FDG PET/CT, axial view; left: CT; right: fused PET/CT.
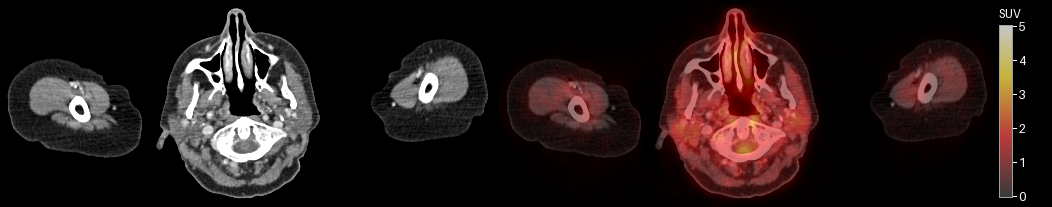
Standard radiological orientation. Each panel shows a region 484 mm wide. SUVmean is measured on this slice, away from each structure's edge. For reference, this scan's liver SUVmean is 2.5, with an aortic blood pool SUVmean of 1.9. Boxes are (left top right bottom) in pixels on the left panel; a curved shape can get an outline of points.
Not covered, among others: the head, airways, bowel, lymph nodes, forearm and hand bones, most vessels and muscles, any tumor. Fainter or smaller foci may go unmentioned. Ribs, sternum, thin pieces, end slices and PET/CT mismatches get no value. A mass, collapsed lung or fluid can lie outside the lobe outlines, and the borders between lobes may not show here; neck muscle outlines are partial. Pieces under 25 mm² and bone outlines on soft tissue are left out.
Level of the upper cervical spine.
| Structure | Location | Uptake |
|---|---|---|
| left humerus | (419 73 437 102) | SUVmean 0.7 |
| right humerus | (69 96 89 121) | SUVmean 0.8 |
| cervical vertebrae (parts of two levels) | (213 118 285 162) and (239 126 248 137) | SUVmean 1.8 |